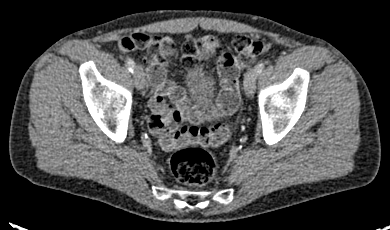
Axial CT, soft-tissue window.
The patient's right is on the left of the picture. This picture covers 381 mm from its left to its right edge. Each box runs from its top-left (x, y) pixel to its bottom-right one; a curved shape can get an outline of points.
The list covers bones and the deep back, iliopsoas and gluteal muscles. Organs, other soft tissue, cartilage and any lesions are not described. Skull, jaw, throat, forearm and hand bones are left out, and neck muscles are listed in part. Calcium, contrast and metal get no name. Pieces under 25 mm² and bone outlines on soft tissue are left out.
Pelvis.
The left iliac bone is at (259, 68) to (308, 144). Right iliac bone: (80, 62) to (131, 141). Sacrum at (152, 187) to (233, 207). Left gluteus maximus at (237, 143) to (353, 202). Right gluteus maximus: outline (34, 130) (124, 163) (144, 179) (151, 198) (140, 201) (105, 182) (46, 169) (35, 153). Left gluteus medius at (285, 76) to (355, 153). The right gluteus medius is at (31, 71) to (76, 141). The left gluteus minimus is at outline (322, 73) (330, 74) (324, 110) (304, 132) (291, 136) (308, 109) (314, 80). The right gluteus minimus is at outline (62, 63) (71, 66) (79, 101) (98, 126) (98, 132) (80, 124) (63, 102) (59, 89) (59, 66). The left iliopsoas muscle is at (260, 48) to (321, 84). The right iliopsoas muscle is at (71, 43) to (128, 85).